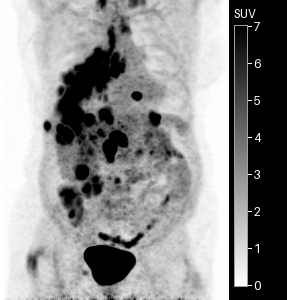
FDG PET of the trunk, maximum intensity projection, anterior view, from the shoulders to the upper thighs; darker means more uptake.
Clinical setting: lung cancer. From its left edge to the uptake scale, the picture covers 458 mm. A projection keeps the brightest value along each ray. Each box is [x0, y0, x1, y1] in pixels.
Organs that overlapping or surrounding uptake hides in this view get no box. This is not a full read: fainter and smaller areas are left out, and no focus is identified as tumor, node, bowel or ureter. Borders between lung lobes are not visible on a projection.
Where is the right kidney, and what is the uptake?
At [67, 123, 104, 185]; peak over SUV 7, where the scale ends.
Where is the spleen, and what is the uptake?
At [143, 112, 187, 137]; projected value about SUV 2.9.
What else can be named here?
Left kidney: [139, 122, 175, 173]; peak SUV 6.8 in this picture
Increased uptake in the chest covers [54, 25, 126, 125] (peak over SUV 7, where the scale ends). There is a focus of increased uptake in the lower chest or upper abdomen, left of the midline (peak over SUV 7, where the scale ends), at [144, 111, 161, 126]. Focal uptake in the chest, left of the midline, at [130, 90, 142, 101]: peak over SUV 7, where the scale ends. Focal uptake over a right rib, at [43, 120, 51, 132]: peak over SUV 7, where the scale ends. Focal uptake in the region below the hip bones, near the midline, at [106, 294, 113, 299]: peak over SUV 7, where the scale ends. There is a focus of increased uptake in the lower neck, right of the midline (peak over SUV 7, where the scale ends), at [95, 0, 107, 11].
Further areas of uptake project over the abdomen or pelvis at [83, 244, 136, 286], [58, 173, 104, 227], [89, 105, 129, 164], [97, 231, 144, 249], [72, 163, 89, 182] and [126, 172, 142, 183]; highest among them: peak over SUV 7, where the scale ends.